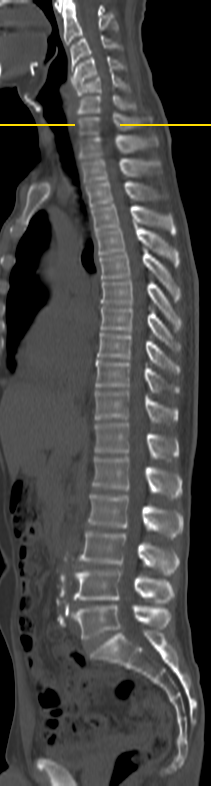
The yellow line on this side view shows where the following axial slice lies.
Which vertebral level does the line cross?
The slice is at C7.
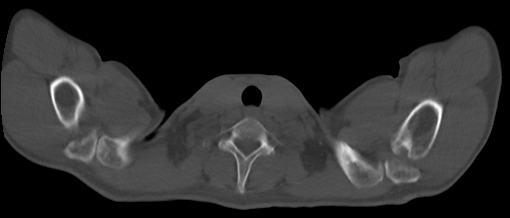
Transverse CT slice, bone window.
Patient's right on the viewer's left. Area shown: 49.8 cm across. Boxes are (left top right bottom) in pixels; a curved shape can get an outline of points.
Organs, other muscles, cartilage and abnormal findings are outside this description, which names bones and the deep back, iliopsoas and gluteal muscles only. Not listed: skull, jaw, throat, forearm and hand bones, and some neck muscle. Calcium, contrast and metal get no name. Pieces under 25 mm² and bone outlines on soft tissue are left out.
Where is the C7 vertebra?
Outline 243,118 259,121 268,132 269,145 275,144 274,138 282,144 275,145 271,153 254,158 241,193 237,185 237,160 231,151 218,147 218,143 228,140 232,134 230,130 220,132.
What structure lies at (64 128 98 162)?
Right scapula.
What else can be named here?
Left scapula: (383 153 419 183)
Right clavicle: (96 130 140 166)
Right humerus: (50 74 85 131)
Right deep back muscles (part): (206 152 233 182)
Left deep back muscles (part): (251 158 280 188)
Left humerus: (391 96 442 162)
Left clavicle: (331 140 384 186)